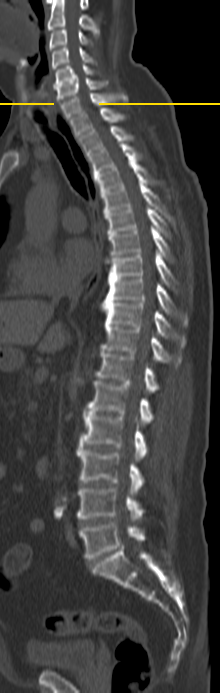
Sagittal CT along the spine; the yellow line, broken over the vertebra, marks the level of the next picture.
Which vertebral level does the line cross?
The line crosses the C7 vertebral body.
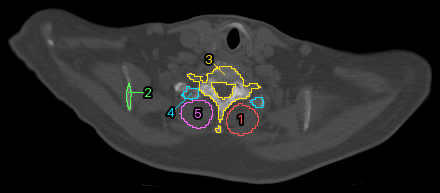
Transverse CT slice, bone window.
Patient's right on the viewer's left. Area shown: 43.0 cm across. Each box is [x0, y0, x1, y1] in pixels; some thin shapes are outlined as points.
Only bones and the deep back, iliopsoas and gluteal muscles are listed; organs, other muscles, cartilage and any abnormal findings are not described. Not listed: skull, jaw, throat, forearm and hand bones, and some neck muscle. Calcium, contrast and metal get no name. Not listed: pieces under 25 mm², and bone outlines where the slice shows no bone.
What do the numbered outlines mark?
1: left deep back muscles
2: right scapula
3: C7 vertebra
4: T1 vertebra
5: right deep back muscles
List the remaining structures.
Right 1st rib: [175, 82, 186, 90]
Left scapula: [306, 111, 309, 125]